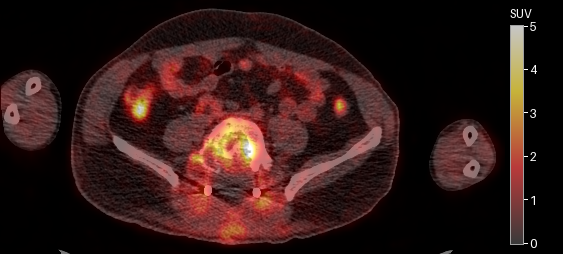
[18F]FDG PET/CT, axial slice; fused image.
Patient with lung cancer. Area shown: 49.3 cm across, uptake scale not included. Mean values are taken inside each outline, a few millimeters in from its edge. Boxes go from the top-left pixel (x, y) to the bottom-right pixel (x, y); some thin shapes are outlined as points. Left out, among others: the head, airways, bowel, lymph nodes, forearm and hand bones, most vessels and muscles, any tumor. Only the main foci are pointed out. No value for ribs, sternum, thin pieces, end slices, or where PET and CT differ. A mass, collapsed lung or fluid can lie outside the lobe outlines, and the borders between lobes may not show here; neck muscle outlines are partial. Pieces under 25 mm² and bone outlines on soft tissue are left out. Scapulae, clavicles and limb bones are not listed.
Level of the iliac crests.
[{"structure": "left iliac artery", "location": "(249, 106) to (263, 119)"}, {"structure": "right iliac artery", "location": "(209, 100) to (222, 109)"}, {"structure": "left iliac vein", "location": "(235, 110) to (254, 119)"}, {"structure": "right iliac vein", "location": "(211, 110) to (220, 119)"}, {"structure": "left deep back muscles", "location": "(237, 203) to (285, 231)", "uptake": "SUVmean 1.1"}, {"structure": "right deep back muscles", "location": "(175, 195) to (230, 228)", "uptake": "SUVmean 1.3"}, {"structure": "left gluteus medius", "location": "outline (365, 152) (370, 153) (367, 162) (350, 176) (319, 191) (301, 192) (321, 173)", "uptake": "SUVmean 0.4"}, {"structure": "left psoas", "location": "(268, 116) to (305, 154)", "uptake": "SUVmean 0.7"}, {"structure": "right psoas", "location": "(164, 113) to (208, 151)", "uptake": "SUVmean 0.7"}, {"structure": "left hip bone", "location": "outline (376, 126) (381, 128) (381, 139) (375, 147) (312, 177) (291, 200) (285, 197) (285, 188) (293, 175) (341, 157)", "uptake": "SUVmean 0.8"}, {"structure": "right hip bone", "location": "outline (112, 135) (171, 168) (178, 178) (177, 187) (173, 187) (162, 174) (121, 151) (113, 144)", "uptake": "SUVmean 0.7"}, {"structure": "vertebra", "location": "(190, 118) to (271, 169)", "uptake": "SUVmean 2.6 away from the focus"}]
A focus of increased uptake lies in the spine, at (243, 140) to (253, 158); peak above SUV 5, the top of the scale.
There is increased uptake outside the named organs at (136, 103) to (143, 115) (peak above SUV 5, the top of the scale).